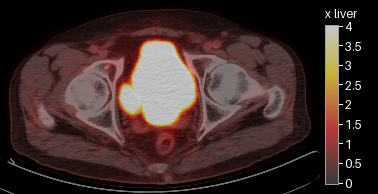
[18F]FDG PET/CT, axial slice; fused image.
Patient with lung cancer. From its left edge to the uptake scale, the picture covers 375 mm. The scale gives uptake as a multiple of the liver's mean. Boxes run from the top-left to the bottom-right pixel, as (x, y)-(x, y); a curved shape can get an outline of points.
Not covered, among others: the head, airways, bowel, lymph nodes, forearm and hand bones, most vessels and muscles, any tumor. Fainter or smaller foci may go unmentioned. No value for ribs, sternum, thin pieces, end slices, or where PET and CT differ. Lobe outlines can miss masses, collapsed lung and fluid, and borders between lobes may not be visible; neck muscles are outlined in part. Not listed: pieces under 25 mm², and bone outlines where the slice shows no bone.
Pelvis.
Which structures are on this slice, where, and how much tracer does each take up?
Urinary bladder (120, 40)-(194, 114): peak above 4 times the liver's mean, the top of the scale. The left external iliac or femoral artery is at (212, 40)-(220, 48). Right external iliac or femoral artery: (89, 45)-(97, 53). Left external iliac or femoral vein: (202, 43)-(212, 52). The right external iliac or femoral vein is at (98, 49)-(107, 58). Left gluteus maximus, outline (284, 117) (290, 120) (290, 129) (272, 143) (195, 169) (181, 170) (179, 167) (185, 157) (204, 145), mean uptake 0.3 times the liver's. The right gluteus maximus is at outline (31, 127) (112, 149) (136, 161) (142, 172) (134, 173) (104, 163) (48, 153) (31, 142), mean uptake 0.4 times the liver's. Right gluteus medius (19, 78)-(40, 123): mean uptake 0.4 times the liver's. The right gluteus minimus is at (43, 103)-(47, 109). Left iliopsoas (226, 42)-(251, 60): mean uptake 0.3 times the liver's. Right iliopsoas (57, 48)-(89, 65): mean uptake 0.4 times the liver's. Left hip bone around the acetabulum outline (186, 53) (213, 55) (223, 60) (221, 66) (206, 75) (204, 84) (217, 98) (239, 106) (232, 115) (199, 139) (204, 117) (202, 96) (198, 79) (188, 65): mean uptake 0.3 times the liver's. The right hip bone around the acetabulum is at (77, 60)-(122, 141), mean uptake 0.3 times the liver's. The coccyx or lowest sacrum is at (155, 164)-(166, 171). Left femur (208, 63)-(283, 117): mean uptake 0.1 times the liver's. Right femur, (64, 74)-(108, 112) and (41, 109)-(52, 125), mean uptake 0.2 times the liver's.
Increased uptake in or close to the urinary bladder lies at (118, 40)-(196, 126); peak above 4 times the liver's mean, the top of the scale.